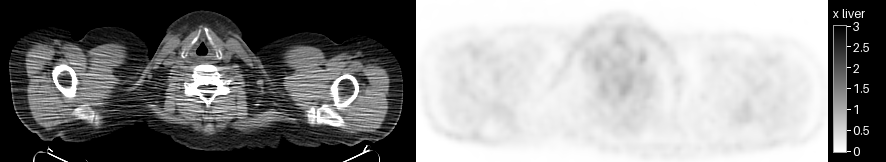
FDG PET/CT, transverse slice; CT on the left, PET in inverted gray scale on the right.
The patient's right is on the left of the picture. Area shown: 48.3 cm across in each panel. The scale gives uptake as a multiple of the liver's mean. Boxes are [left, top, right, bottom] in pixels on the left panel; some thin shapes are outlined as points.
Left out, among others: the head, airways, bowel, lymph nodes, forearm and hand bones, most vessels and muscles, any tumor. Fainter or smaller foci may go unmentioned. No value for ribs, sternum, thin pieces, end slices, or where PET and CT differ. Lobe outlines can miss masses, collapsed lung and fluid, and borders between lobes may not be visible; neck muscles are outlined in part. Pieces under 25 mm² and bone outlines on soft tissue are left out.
Level of the middle cervical spine.
[{"structure": "left paraspinal muscles (part)", "location": "[215, 98, 232, 121]", "uptake": "about 0.4 x liver"}, {"structure": "right paraspinal muscles (part)", "location": "[178, 98, 199, 121]", "uptake": "about 0.3 x liver"}, {"structure": "left clavicle", "location": "[309, 109, 315, 120]"}, {"structure": "left humerus", "location": "[330, 74, 358, 109]", "uptake": "about 0.4 x liver"}, {"structure": "right humerus", "location": "[53, 64, 76, 97]", "uptake": "about 0.3 x liver"}, {"structure": "left scapula", "location": "[316, 106, 342, 125]"}, {"structure": "right scapula", "location": "[77, 108, 84, 115]"}, {"structure": "cervical vertebrae (parts of two levels)", "location": "[196, 65, 214, 70] and [185, 72, 230, 105]"}]